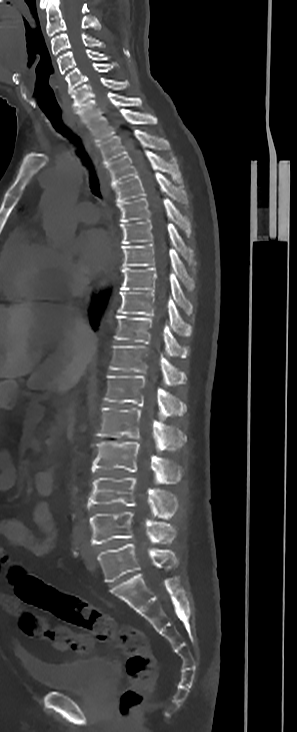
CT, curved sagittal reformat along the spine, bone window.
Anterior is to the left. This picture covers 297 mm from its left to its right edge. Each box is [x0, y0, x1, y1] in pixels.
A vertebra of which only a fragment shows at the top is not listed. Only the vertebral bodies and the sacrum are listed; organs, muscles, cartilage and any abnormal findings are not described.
C2: [46, 0, 65, 35] (cut by the top edge). C3: [52, 33, 68, 50]. C4: [58, 51, 74, 68]. C5: [66, 69, 84, 83]. The C6 vertebra is at [73, 84, 91, 101]. C7: [77, 100, 99, 119]. T1: [90, 117, 111, 138]. T2 at [101, 135, 124, 157]. The T3 vertebra is at [110, 156, 135, 179]. T4: [116, 177, 144, 199]. T5: [120, 198, 148, 219]. The T6 vertebra is at [123, 220, 151, 241]. The T7 vertebra is at [125, 244, 154, 263]. T8: [125, 267, 155, 287]. T9 at [122, 290, 154, 311]. The T10 vertebra is at [116, 314, 151, 341]. T11 at [111, 344, 147, 371]. T12: [106, 374, 144, 402]. L1: [100, 408, 139, 437]. The L2 vertebra is at [94, 440, 138, 469]. L3 at [89, 476, 135, 503]. L4: [91, 512, 132, 543]. L5: [99, 544, 138, 579]. The sacrum and coccyx are at [110, 574, 194, 717].